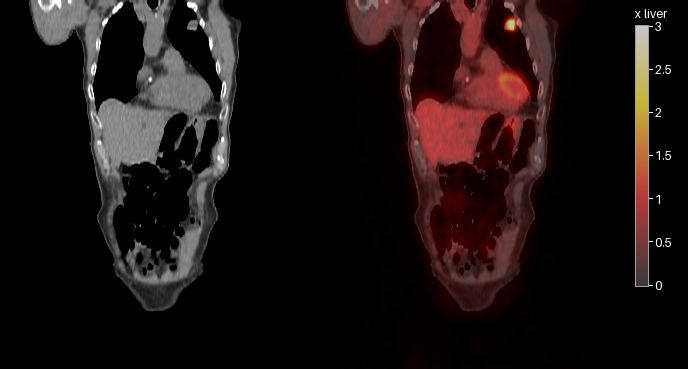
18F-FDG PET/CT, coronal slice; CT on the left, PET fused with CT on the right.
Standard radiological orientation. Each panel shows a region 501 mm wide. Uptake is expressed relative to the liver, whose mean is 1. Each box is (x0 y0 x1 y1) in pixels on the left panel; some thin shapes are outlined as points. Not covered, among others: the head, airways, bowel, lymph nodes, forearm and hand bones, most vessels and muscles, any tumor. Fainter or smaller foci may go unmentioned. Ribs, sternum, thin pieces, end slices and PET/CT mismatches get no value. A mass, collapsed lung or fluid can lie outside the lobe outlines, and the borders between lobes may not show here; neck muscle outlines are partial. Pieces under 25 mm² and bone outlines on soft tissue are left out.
The plane lies in the front part of the trunk.
On this slice:
- Liver: (99 97 174 165); here 0.9 times the whole liver's mean
- Right middle lobe: (93 59 141 105); mean uptake 0.2 times the liver's
- Left upper lobe: outline 177,0 182,0 195,13 195,18 191,19 188,27 192,28 193,31 196,31 197,28 202,28 204,31 204,37 215,66 215,74 221,84 218,99 216,99 211,84 203,72 196,65 193,65 190,59 186,58 181,50 177,49 173,41 170,40 168,25 173,6 176,5; mean uptake 0.2 times the liver's
- Right upper lobe: (99 3 142 62); mean uptake 0.2 times the liver's
- Stomach: (149 113 202 171) and (162 138 164 143); mean uptake 0.4 times the liver's
- Myocardium: (181 75 211 102)
- Right atrium: (135 66 149 83); mean uptake 0.6 times the liver's
- Left ventricle: (192 81 206 99)
- Right ventricle: (148 56 200 112); mean uptake 0.7 times the liver's
- Aorta: (143 16 164 55); mean uptake 0.8 times the liver's
- Pulmonary artery: (165 47 179 58)
- Right humerus: (38 0 60 12)
- Right ribs: (113 3 121 12) and (102 19 107 27) and (97 41 99 49) and (91 66 96 74) and (88 84 93 99) and (91 113 100 127)
- Left ribs: (187 3 196 12) and (200 19 203 27) and (209 38 212 49) and (216 63 219 74) and (221 84 225 96) and (220 106 226 118)
There is a focus of increased uptake in the left lung field, in or next to the left upper lobe (peak above 3 times the liver's mean, the top of the scale), at (189 19 199 30).